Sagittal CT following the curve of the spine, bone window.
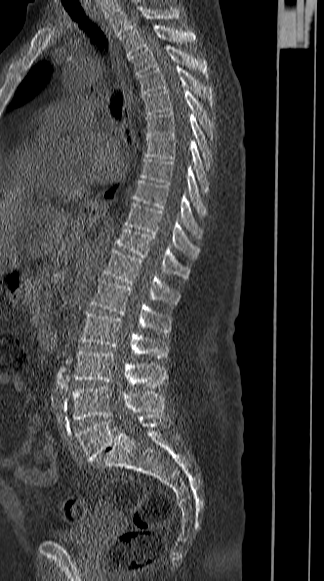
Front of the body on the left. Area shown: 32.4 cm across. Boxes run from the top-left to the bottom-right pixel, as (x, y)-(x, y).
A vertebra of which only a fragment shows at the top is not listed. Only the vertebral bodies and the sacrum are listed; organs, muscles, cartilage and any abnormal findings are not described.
C7 at (101, 0)-(117, 13) (only partly shown). T1: (111, 13)-(131, 31). T2: (122, 30)-(142, 51). T3 at (134, 50)-(156, 69). The T4 vertebra is at (140, 72)-(165, 91). The T5 vertebra is at (144, 93)-(170, 114). T6: (147, 115)-(173, 135). The T7 vertebra is at (147, 136)-(175, 158). T8 at (142, 162)-(172, 179). T9 at (136, 185)-(168, 205). T10: (128, 205)-(161, 231). T11 at (119, 230)-(153, 254). T12 at (106, 253)-(139, 282). L1 at (95, 281)-(129, 313). L2 at (85, 314)-(120, 344). L3 at (76, 351)-(113, 379). L4 at (73, 387)-(109, 418). L5: (78, 422)-(111, 458). Sacrum and coccyx at (104, 431)-(202, 566).